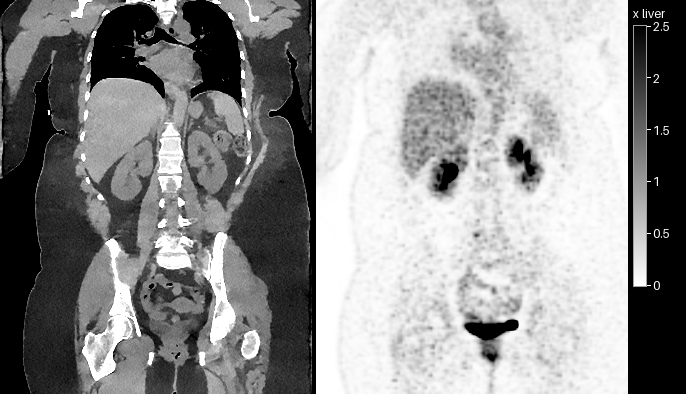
18F-FDG PET/CT, coronal view; left: CT; right: PET, darker meaning more uptake.
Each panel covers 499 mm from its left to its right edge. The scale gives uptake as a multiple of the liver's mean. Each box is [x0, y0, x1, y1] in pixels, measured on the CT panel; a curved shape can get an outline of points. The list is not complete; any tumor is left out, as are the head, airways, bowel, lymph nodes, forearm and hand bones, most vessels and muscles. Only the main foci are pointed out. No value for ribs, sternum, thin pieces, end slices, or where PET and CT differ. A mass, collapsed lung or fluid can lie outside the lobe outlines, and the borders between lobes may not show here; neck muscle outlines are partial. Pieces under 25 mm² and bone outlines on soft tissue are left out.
The plane lies in the middle of the trunk.
Left adrenal gland at [189, 118, 193, 128]. The right adrenal gland is at [146, 128, 154, 139]. The left kidney is at [188, 129, 226, 192], mean uptake 1.5 times the liver's. Right kidney [110, 140, 151, 199]: mean uptake 2.0 times the liver's. Liver, [85, 76, 156, 180] and [161, 99, 164, 113], mean uptake on this slice 1.0 times the whole liver's mean. The left lower lobe is at [191, 60, 240, 103], mean uptake 0.2 times the liver's. Right lower lobe [90, 64, 164, 95]: mean uptake 0.3 times the liver's. The right middle lobe is at [91, 50, 140, 67], mean uptake 0.2 times the liver's. Left upper lobe, [182, 0, 239, 64], mean uptake 0.2 times the liver's. Right upper lobe, [91, 4, 157, 55], mean uptake 0.2 times the liver's. Pancreas: [207, 120, 216, 128]. Spleen [208, 91, 243, 134]: mean uptake 0.7 times the liver's. Stomach, [189, 100, 202, 117], mean uptake 0.4 times the liver's. Left atrium [150, 49, 189, 78]: mean uptake 0.8 times the liver's. Aorta, [173, 89, 187, 125] and [174, 19, 190, 34], mean uptake 0.8 times the liver's. Inferior vena cava, [152, 91, 161, 128], mean uptake 0.9 times the liver's. Portal and splenic vein at [204, 116, 209, 122]. Pulmonary artery [138, 45, 157, 54] and [179, 35, 193, 43]: mean uptake 0.8 times the liver's. Left gluteus maximus, [255, 281, 268, 330] and [247, 368, 262, 393], mean uptake 0.2 times the liver's. The left gluteus medius is at [224, 240, 259, 328], mean uptake 0.2 times the liver's. Right gluteus medius, [77, 246, 109, 337], mean uptake 0.2 times the liver's. Left gluteus minimus at [232, 300, 243, 322]. Right gluteus minimus, outline 110,281 114,285 114,299 103,322 92,332 92,326 96,323 100,314, mean uptake 0.3 times the liver's. Left psoas [183, 164, 196, 209]: mean uptake 0.2 times the liver's. Right iliopsoas, outline 155,168 156,173 154,175 156,176 157,190 156,203 154,204 152,239 142,267 130,285 122,280 117,259 120,250 135,258 140,255 141,249 138,243 138,235 141,208, mean uptake 0.2 times the liver's. The left ilium and acetabulum are at [210, 231, 234, 343], mean uptake 0.4 times the liver's. Left inferior pubic (ischiopubic) ramus and ischium at [198, 350, 204, 364]. The right ilium and acetabulum are at outline 110,238 116,241 118,248 116,256 118,274 129,291 129,300 135,322 139,328 139,334 136,334 135,329 131,327 126,319 112,317 109,314 116,289 113,282 112,265 110,264 112,256 109,254 108,246 105,244 105,241, mean uptake 0.5 times the liver's. Right inferior pubic (ischiopubic) ramus at [147, 351, 153, 364]. Sacrum, [156, 254, 191, 268] and [202, 253, 210, 270], mean uptake 0.5 times the liver's. The left femur is at [241, 330, 259, 358] and [224, 320, 233, 330], mean uptake 0.2 times the liver's. Right femur [82, 315, 131, 379]: mean uptake 0.3 times the liver's. The left scapula is at [244, 0, 258, 20]. Right scapula at [71, 0, 89, 17]. Vertebrae (parts of 9 levels) [155, 0, 174, 12] and [160, 11, 172, 22] and [161, 121, 178, 134] and [159, 136, 182, 153] and [158, 155, 181, 172] and [159, 175, 181, 189] and [178, 196, 184, 204] and [159, 198, 164, 205] and [179, 215, 189, 225] and [158, 218, 165, 225] and [155, 235, 193, 252]: mean uptake 0.6 times the liver's. The right ribs are at [126, 0, 153, 4] and [101, 10, 109, 15] and [91, 31, 95, 37] and [87, 53, 91, 60] and [86, 74, 89, 82] and [85, 91, 88, 100] and [83, 110, 87, 120] and [80, 131, 83, 140] and [82, 154, 84, 160] and [85, 178, 89, 183] and [97, 194, 102, 199]. Left ribs: [213, 0, 219, 3] and [228, 13, 232, 19] and [236, 30, 240, 39] and [240, 51, 243, 59] and [241, 70, 243, 78] and [242, 89, 245, 97] and [243, 109, 246, 117] and [247, 131, 249, 138] and [247, 156, 249, 164] and [235, 176, 239, 184].
Increased uptake in or close to the left kidney lies at [193, 140, 220, 175] and [206, 175, 209, 182]; brightest of these: peak above 2.5 times the liver's mean, the top of the scale. Increased uptake in or close to the right kidney lies at [118, 159, 141, 190]; peak above 2.5 times the liver's mean, the top of the scale.
Further areas of uptake in the abdomen or pelvis: [148, 320, 201, 339] and [166, 351, 180, 360]; highest among them: peak above 2.5 times the liver's mean, the top of the scale.